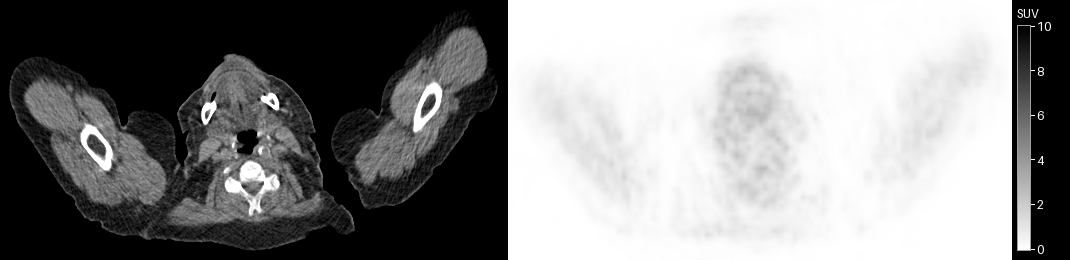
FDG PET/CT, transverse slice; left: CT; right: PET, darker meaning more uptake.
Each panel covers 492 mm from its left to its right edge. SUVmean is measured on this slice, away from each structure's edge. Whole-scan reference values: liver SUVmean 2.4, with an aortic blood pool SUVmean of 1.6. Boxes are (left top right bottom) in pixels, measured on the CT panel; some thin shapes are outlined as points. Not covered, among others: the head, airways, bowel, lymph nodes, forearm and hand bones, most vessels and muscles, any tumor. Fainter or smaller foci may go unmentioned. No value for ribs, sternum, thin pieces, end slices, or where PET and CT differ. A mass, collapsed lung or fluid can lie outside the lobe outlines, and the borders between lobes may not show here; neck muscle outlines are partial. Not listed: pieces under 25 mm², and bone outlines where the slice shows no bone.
Level of the middle cervical spine.
The left paraspinal muscles (part) are at (262 192 283 211), mean SUV 0.9. Right paraspinal muscles (part), (219 196 243 215), mean SUV 0.6. Left humerus, (413 80 441 132), mean SUV 0.9. The right humerus is at (80 124 112 170), mean SUV 0.9. Cervical vertebrae (parts of two levels), (240 162 261 178) and outline 262,171 266,179 276,174 279,186 262,194 259,201 261,212 254,209 251,215 251,205 245,196 241,192 228,192 225,182 228,178 233,179 246,193 256,196 265,184 264,180 258,180, mean SUV 1.7.